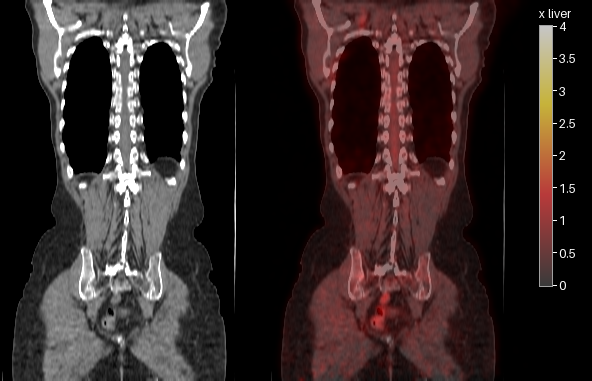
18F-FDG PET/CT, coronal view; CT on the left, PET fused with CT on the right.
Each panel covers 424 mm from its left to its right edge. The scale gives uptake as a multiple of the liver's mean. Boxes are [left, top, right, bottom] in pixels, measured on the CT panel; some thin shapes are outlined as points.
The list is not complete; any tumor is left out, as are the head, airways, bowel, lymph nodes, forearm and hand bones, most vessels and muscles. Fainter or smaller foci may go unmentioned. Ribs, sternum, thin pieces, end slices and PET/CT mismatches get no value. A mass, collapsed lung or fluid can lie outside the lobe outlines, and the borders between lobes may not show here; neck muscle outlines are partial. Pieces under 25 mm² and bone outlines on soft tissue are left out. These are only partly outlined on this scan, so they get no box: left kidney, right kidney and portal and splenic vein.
The plane lies in the back part of the trunk.
Left lower lobe, [141, 44, 181, 158], mean uptake 0.3 times the liver's. The right lower lobe is at [64, 62, 110, 171], mean uptake 0.3 times the liver's. The right upper lobe is at [71, 37, 107, 65], mean uptake 0.2 times the liver's. Left deep back muscles, [128, 178, 170, 268] and [128, 12, 145, 40], mean uptake 0.4 times the liver's. The right deep back muscles are at [84, 187, 123, 261] and [103, 12, 121, 40], mean uptake 0.5 times the liver's. Left gluteus maximus [135, 275, 186, 380]: mean uptake 0.4 times the liver's. The right gluteus maximus is at [43, 272, 105, 380], mean uptake 0.5 times the liver's. The left gluteus medius is at [163, 262, 170, 286]. The right gluteus medius is at [68, 256, 81, 289]. Left ilium [146, 253, 162, 299]: mean uptake 0.7 times the liver's. The right ilium is at [78, 247, 93, 299], mean uptake 0.8 times the liver's. The sacrum and coccyx are at [92, 259, 150, 296] and [113, 334, 121, 339], mean uptake 0.6 times the liver's. The left scapula is at outline 204,3 208,3 205,18 200,27 190,37 187,47 191,68 190,74 186,74 186,37 184,34 189,34 197,24 201,15 201,6 and [171, 28, 181, 36]. The right scapula is at outline 43,0 51,0 52,15 59,28 66,28 67,25 71,28 72,25 77,25 80,22 78,30 64,30 60,37 60,55 56,59 57,68 60,69 58,77 54,71 54,56 59,49 59,34 48,18 48,12. Vertebrae (parts of 16 levels) at [124, 12, 126, 21] and [123, 25, 127, 36] and [107, 31, 112, 36] and [141, 31, 142, 36] and [116, 37, 131, 46] and [111, 44, 122, 52] and [127, 44, 141, 52] and [116, 56, 119, 65] and [130, 56, 134, 65] and [115, 72, 120, 86] and [129, 72, 133, 86] and [115, 87, 121, 99] and [127, 87, 133, 99] and [127, 100, 133, 111] and [115, 103, 121, 111] and [115, 116, 120, 127] and [130, 116, 134, 127] and [114, 131, 119, 143] and [130, 131, 136, 143] and [130, 147, 137, 161] and [113, 150, 121, 161] and outline 116,166 119,166 122,175 124,172 126,175 128,172 131,175 132,166 137,166 142,172 143,169 150,169 151,174 142,174 141,177 133,178 134,193 128,183 125,184 122,193 120,193 118,177 112,177 111,180 109,177 102,177 102,175 107,175 108,172 113,172 and [114, 184, 118, 189] and [136, 184, 140, 189] and [124, 190, 129, 205] and [124, 209, 127, 224] and [122, 231, 126, 243] and [122, 244, 125, 258]. Right ribs: [76, 28, 101, 40] and [105, 44, 109, 46] and [67, 47, 74, 55] and [110, 53, 114, 61] and [64, 62, 68, 71] and [112, 69, 115, 77] and [61, 81, 65, 93] and [113, 84, 114, 93] and [61, 100, 64, 108] and [111, 100, 114, 105] and [110, 116, 113, 124] and [60, 119, 63, 130] and [109, 134, 112, 140] and [61, 144, 63, 152] and [106, 156, 111, 161] and [67, 166, 71, 177] and [80, 184, 85, 189]. The left ribs are at [142, 41, 149, 46] and [168, 41, 178, 49] and [136, 56, 142, 61] and [176, 56, 183, 65] and [134, 69, 138, 77] and [181, 75, 185, 83] and [134, 84, 137, 93] and [183, 91, 186, 102] and [134, 97, 138, 105] and [183, 112, 186, 121] and [137, 116, 142, 121] and [183, 131, 186, 143] and [138, 134, 142, 140] and [141, 153, 147, 161] and [181, 159, 183, 168] and [168, 178, 175, 183].